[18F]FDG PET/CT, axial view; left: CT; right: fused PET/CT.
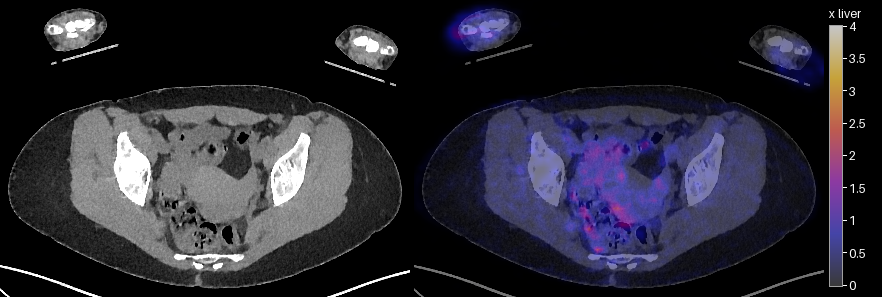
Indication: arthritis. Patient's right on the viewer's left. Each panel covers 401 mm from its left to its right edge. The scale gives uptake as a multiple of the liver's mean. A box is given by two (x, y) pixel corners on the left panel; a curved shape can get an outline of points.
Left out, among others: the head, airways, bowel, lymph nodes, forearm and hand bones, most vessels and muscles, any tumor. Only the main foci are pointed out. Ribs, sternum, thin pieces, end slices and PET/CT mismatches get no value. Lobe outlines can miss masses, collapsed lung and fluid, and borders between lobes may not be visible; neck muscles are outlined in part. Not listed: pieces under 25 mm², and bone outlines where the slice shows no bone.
Pelvis.
Outlined structures:
Left external iliac artery: (261, 136)-(271, 144)
Right external iliac or femoral artery: (152, 129)-(160, 139)
Left external iliac vein: (252, 143)-(261, 161)
Right external iliac or femoral vein: (158, 139)-(169, 153)
Left gluteus maximus: outline (343, 182) (345, 199) (334, 216) (284, 242) (268, 255) (260, 258) (252, 255) (253, 246) (270, 230) (292, 214) (325, 199); about 0.3 x liver
Right gluteus maximus: outline (73, 177) (105, 202) (146, 226) (168, 248) (174, 261) (162, 261) (82, 212) (72, 198) (70, 183); about 0.3 x liver
Left gluteus medius: (301, 125)-(348, 207); about 0.3 x liver
Right gluteus medius: (72, 120)-(103, 193); about 0.3 x liver
Left gluteus minimus: (298, 131)-(320, 199); about 0.4 x liver
Right gluteus minimus: (96, 126)-(121, 195); about 0.4 x liver
Left iliopsoas muscle: (261, 118)-(309, 162); about 0.4 x liver
Right iliopsoas muscle: (116, 114)-(155, 156); about 0.4 x liver
Left iliac bone and acetabulum: (270, 133)-(309, 205); about 0.5 x liver
Right iliac bone and acetabulum: (113, 133)-(149, 205); about 0.4 x liver
Sacrum: (175, 254)-(243, 269)